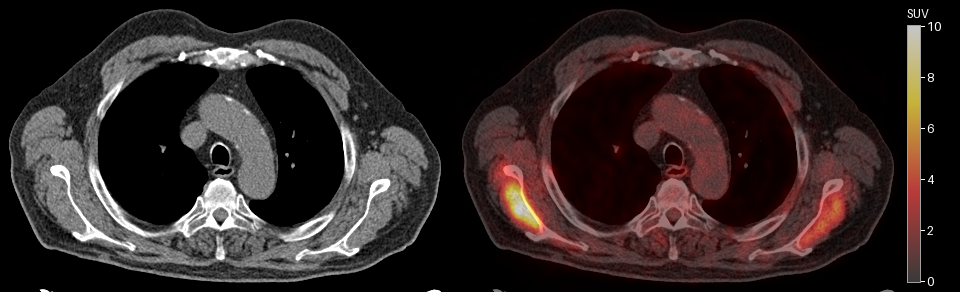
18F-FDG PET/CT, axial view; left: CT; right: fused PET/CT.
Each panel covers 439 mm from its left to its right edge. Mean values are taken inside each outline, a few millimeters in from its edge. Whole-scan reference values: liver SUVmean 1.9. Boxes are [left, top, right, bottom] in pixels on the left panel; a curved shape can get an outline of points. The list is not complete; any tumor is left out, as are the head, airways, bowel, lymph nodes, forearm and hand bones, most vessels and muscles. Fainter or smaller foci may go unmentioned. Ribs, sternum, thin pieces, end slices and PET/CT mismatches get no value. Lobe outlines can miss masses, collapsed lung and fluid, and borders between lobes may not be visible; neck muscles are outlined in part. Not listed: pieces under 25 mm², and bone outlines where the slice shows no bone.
Thoracic level.
On this slice:
- Left lower lobe: [251, 186, 329, 225]; SUVmean 0.5, well below the liver
- Right lower lobe: [137, 192, 199, 224]; SUVmean 0.7, well below the liver
- Left upper lobe: [248, 66, 342, 197]; SUVmean 0.5, well below the liver
- Right upper lobe: [99, 66, 216, 214]; SUVmean 0.5, well below the liver
- Aorta: [200, 95, 275, 199]; SUVmean 1.4, below the liver
- Left deep back muscles: [226, 231, 262, 256]; SUVmean 1.0
- Right deep back muscles: [179, 229, 213, 256]; SUVmean 1.3
- Left scapula: outline 380,179 389,181 387,188 372,197 367,213 347,238 347,245 358,249 355,253 348,255 327,250 296,258 304,249 317,251 340,240 363,216 370,187
- Right scapula: outline 55,165 67,169 71,197 84,217 108,237 130,242 133,249 102,237 81,240 73,235 74,232 83,232 85,223 71,202 66,182 51,172
- Sternum: [211, 48, 246, 68]
- Vertebrae (parts of two levels): [206, 179, 234, 195] and outline 223,200 233,200 234,213 248,220 254,232 239,227 220,229 229,214 217,207 211,213 217,227 204,225 191,235 184,235 186,226 203,215 207,202 and [215, 236, 223, 259]; SUVmean 1.3
- Right ribs: [97, 81, 122, 117] and outline 91,165 95,166 105,190 122,216 142,231 159,234 143,236 120,224 109,213 92,184 and outline 198,198 202,201 199,213 185,225 177,226 174,232 168,233 167,229 170,229 187,214
- Left ribs: [342, 129, 355, 179] and [238, 196, 260, 227] and outline 330,214 332,217 329,221 310,236 301,239 287,237 285,241 281,236
An area of increased uptake lies at the level of the chest, 15 cm right of the midline, next to the right scapula, covering [43, 162, 91, 231]; peak above SUV 10, the top of the scale. A focus of increased uptake lies in the chest, left of the midline, next to the left scapula, at [347, 190, 390, 246]; peak SUV 5.3 in this picture.